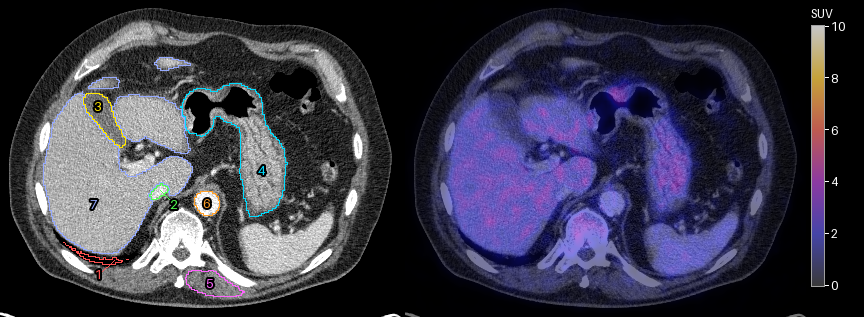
[18F]FDG PET/CT, transverse slice; CT on the left, PET fused with CT on the right.
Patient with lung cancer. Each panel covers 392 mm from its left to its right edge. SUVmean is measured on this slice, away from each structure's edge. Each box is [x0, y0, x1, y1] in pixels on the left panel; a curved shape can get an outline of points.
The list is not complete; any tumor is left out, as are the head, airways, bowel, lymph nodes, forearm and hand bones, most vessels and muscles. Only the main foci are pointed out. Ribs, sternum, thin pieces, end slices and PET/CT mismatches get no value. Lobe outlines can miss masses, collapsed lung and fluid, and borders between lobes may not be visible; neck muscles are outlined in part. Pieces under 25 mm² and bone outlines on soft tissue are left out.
The slice passes through the abdomen.
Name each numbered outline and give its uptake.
1: right lower lobe
2: inferior vena cava
3: gallbladder, SUVmean 1.2
4: stomach, SUVmean 1.9
5: left deep back muscles, SUVmean 0.9
6: aorta, SUVmean 1.9
7: liver, SUVmean 2.5
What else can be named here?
Spleen: [239, 211, 333, 273]; SUVmean 1.9
Portal and splenic vein: [119, 154, 155, 175]
Right deep back muscles: [116, 268, 175, 289]; SUVmean 0.9
Vertebrae (parts of two levels): [151, 208, 204, 272] and [176, 276, 182, 287]; SUVmean 2.5
Right ribs: [74, 60, 98, 78] and [40, 123, 48, 150] and [36, 183, 45, 213] and [134, 240, 158, 268] and [62, 251, 91, 272]
Left ribs: [354, 134, 361, 158] and [346, 189, 356, 215] and [202, 242, 212, 255] and [302, 250, 330, 272] and [216, 260, 253, 285]